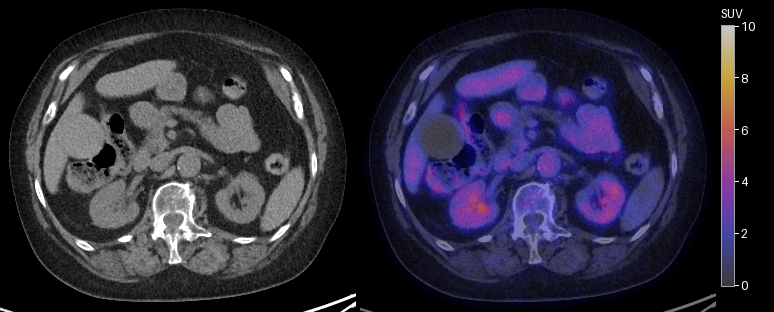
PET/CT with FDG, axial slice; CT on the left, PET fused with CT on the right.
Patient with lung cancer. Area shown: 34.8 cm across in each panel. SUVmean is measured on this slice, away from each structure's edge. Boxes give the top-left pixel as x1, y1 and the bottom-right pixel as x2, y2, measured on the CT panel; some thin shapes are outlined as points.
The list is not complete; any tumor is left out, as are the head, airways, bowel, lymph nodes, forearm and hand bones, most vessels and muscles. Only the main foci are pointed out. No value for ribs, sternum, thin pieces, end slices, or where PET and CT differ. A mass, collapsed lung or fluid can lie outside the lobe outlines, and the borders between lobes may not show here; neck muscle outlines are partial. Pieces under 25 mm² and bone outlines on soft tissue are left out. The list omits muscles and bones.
Abdomen.
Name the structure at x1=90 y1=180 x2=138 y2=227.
Right kidney, SUVmean 3.7.
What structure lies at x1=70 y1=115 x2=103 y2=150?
Gallbladder.
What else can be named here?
Spleen: x1=259 y1=166 x2=303 y2=231
Aorta: x1=176 y1=152 x2=200 y2=176; SUVmean 3.1
Stomach: x1=156 y1=72 x2=186 y2=101 and x1=135 y1=103 x2=154 y2=119; SUVmean 2.7
Pancreas: outline 162,106 200,111 209,117 209,121 198,125 180,114 173,114 163,128 168,147 147,153 142,150 142,145 150,123; SUVmean 1.7
Inferior vena cava: x1=149 y1=152 x2=171 y2=170; SUVmean 2.1
Left kidney: x1=215 y1=172 x2=265 y2=224; SUVmean 3.5
Liver: x1=44 y1=92 x2=98 y2=193 and x1=95 y1=60 x2=175 y2=97 and x1=92 y1=135 x2=95 y2=145; SUVmean 2.3
Increased uptake in or close to the left kidney lies at x1=251 y1=187 x2=256 y2=196; peak SUV 4.9 in this picture. On PET there is increased uptake at x1=106 y1=194 x2=127 y2=212, in or next to the right kidney (peak SUV 6.0 in this picture).